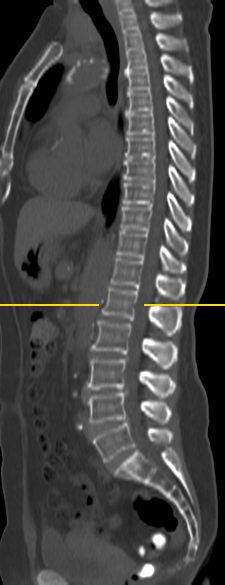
Sagittal CT along the spine; the yellow line, broken over the vertebra, marks the level of the next picture.
The slice is at L1.
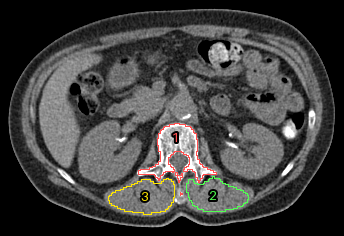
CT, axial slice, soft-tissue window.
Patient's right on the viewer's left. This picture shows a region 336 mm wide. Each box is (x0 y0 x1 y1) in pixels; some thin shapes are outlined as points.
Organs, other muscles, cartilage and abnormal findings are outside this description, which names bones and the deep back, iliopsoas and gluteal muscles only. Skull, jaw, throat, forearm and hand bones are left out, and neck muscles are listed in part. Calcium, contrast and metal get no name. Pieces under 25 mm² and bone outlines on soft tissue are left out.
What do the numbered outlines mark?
1: L1
2: left paraspinal muscles
3: right paraspinal muscles
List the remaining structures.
Left psoas muscle: (203 143 207 154)
Right psoas muscle: (149 149 153 158)
Right rib: (58 169 73 182)
Left ribs: (309 112 314 125) and (283 163 293 174)